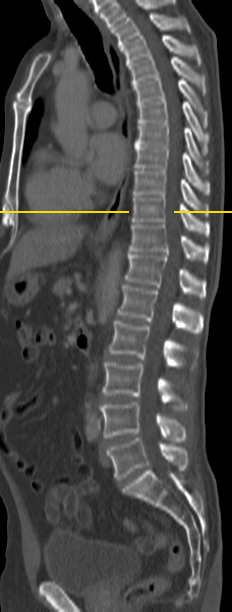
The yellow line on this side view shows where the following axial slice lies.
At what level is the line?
The line runs through the body of T10.
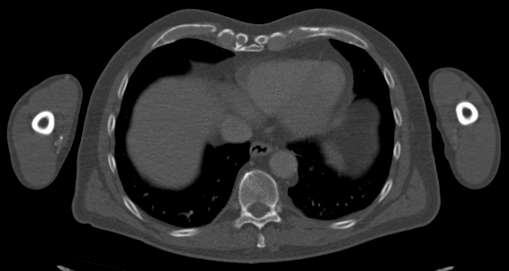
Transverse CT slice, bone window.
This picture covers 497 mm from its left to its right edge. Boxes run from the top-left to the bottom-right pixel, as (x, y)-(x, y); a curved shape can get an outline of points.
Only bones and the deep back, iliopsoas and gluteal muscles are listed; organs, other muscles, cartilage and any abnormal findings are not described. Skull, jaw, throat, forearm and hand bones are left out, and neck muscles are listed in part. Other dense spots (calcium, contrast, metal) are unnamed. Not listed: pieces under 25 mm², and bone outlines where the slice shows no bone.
On this slice:
Part of T9: (257, 233)-(263, 246)
T10 vertebra: (232, 170)-(280, 229)
Left 5th rib: (347, 31)-(368, 49)
Left 6th rib: (385, 68)-(393, 87)
Left 7th rib: (394, 108)-(400, 126)
Left 8th rib: (394, 142)-(399, 160)
Left 9th rib: (378, 181)-(391, 201)
Left 10th rib: (329, 219)-(354, 227)
Right 5th rib: (152, 31)-(172, 47)
Right 6th rib: (118, 74)-(126, 98)
Right 7th rib: (107, 114)-(114, 135)
Right 8th rib: (107, 154)-(116, 172)
Right 9th rib: (123, 198)-(143, 220)
Right 10th rib: (171, 228)-(199, 235)
Sternum: (241, 43)-(260, 51)
Left humerus: (455, 100)-(478, 125)
Right humerus: (31, 110)-(54, 135)
Left deep back muscles: (266, 224)-(319, 247)
Right deep back muscles: (204, 227)-(254, 247)